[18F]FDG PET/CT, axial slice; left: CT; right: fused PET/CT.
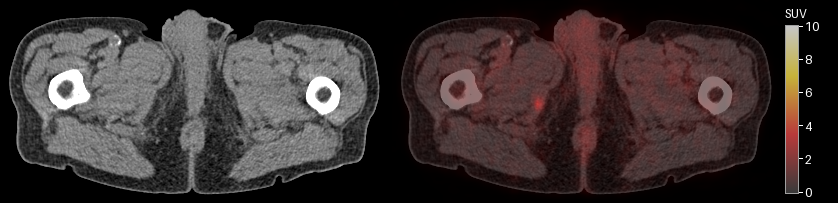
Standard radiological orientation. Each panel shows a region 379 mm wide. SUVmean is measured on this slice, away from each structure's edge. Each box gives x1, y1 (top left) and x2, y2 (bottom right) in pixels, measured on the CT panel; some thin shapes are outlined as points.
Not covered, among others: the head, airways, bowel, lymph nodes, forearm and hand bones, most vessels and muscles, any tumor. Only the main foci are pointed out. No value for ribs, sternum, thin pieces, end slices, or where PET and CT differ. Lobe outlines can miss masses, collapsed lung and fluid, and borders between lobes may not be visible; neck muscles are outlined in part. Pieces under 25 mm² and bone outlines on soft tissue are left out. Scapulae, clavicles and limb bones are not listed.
Upper thighs.
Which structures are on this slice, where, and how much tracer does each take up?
Left gluteus maximus x1=236 y1=125 x2=335 y2=176: mean SUV 0.5. Right gluteus maximus x1=47 y1=120 x2=148 y2=175: mean SUV 0.6.